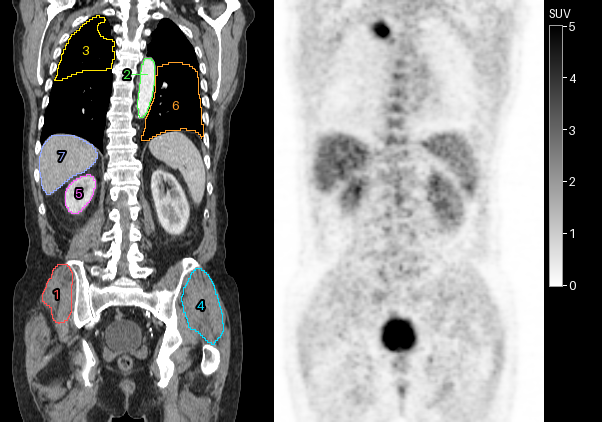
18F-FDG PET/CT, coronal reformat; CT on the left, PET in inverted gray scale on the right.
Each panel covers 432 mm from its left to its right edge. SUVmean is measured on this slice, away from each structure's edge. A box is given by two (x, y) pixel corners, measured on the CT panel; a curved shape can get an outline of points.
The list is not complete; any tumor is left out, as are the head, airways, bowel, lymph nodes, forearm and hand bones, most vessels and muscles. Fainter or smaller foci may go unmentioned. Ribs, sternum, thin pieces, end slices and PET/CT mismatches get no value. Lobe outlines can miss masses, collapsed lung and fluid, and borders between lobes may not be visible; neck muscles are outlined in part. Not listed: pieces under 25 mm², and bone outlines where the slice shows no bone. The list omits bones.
The plane lies in the back part of the trunk.
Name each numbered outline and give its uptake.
1: right gluteus medius, SUVmean 1.0
2: aorta, SUVmean 1.6
3: right upper lobe, SUVmean 0.6
4: left gluteus medius, SUVmean 1.0
5: right kidney, SUVmean 2.6
6: left lower lobe, SUVmean 0.5
7: liver, SUVmean 2.7
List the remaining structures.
Urinary bladder: (106, 323)-(140, 352); peak above SUV 5, the top of the scale
Left kidney: (151, 169)-(189, 233); SUVmean 2.2
Right lower lobe: (41, 69)-(111, 151); SUVmean 0.5
Left upper lobe: (147, 19)-(197, 70); SUVmean 0.5
Spleen: (149, 131)-(204, 203); SUVmean 2.2
Left gluteus maximus: (178, 394)-(208, 421); SUVmean 0.7
Right gluteus maximus: (35, 383)-(92, 421) and (25, 315)-(47, 376); SUVmean 0.8
Left gluteus minimus: (183, 330)-(190, 337)
Left psoas: (141, 197)-(153, 232); SUVmean 0.9
Left iliacus: (161, 276)-(175, 286)
Increased uptake in or close to the right kidney lies at (82, 188)-(85, 192); peak SUV 4.4 in this picture.
There is a focus of increased uptake in the right lung field, in or next to the right upper lobe (peak above SUV 5, the top of the scale), at (99, 23)-(114, 37).